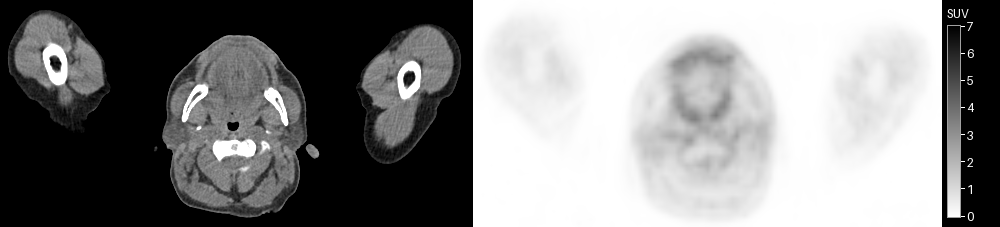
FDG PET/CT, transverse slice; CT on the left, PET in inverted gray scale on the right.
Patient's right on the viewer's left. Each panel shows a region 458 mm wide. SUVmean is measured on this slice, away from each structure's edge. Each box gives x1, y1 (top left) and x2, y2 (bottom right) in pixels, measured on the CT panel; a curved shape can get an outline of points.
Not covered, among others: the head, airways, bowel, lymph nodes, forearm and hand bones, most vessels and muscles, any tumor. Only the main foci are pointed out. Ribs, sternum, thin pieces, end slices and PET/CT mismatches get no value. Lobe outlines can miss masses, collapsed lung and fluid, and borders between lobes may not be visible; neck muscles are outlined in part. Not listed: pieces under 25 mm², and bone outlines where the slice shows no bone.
Level of the upper cervical spine.
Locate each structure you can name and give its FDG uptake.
On this slice:
- Left humerus: x1=397 y1=61 x2=420 y2=100; SUVmean about 0.5
- Right humerus: x1=43 y1=44 x2=67 y2=85; SUVmean about 0.5
- Cervical vertebrae (parts of two levels): x1=246 y1=139 x2=254 y2=155 and x1=261 y1=141 x2=270 y2=151 and x1=214 y1=141 x2=246 y2=158
Focal uptake at the level of the upper neck, over 4 cm in front of the spine, at x1=205 y1=59 x2=212 y2=64: peak SUV 3.3 in this picture. There is a focus of increased uptake at the level of the upper neck, over 4 cm in front of the spine, near the midline (peak SUV 3.2 in this picture), at x1=229 y1=52 x2=249 y2=62. Focal uptake at the level of the upper neck, over 4 cm in front of the spine, at x1=214 y1=55 x2=225 y2=59: peak SUV 3.2 in this picture.